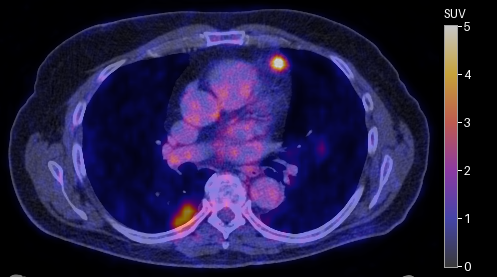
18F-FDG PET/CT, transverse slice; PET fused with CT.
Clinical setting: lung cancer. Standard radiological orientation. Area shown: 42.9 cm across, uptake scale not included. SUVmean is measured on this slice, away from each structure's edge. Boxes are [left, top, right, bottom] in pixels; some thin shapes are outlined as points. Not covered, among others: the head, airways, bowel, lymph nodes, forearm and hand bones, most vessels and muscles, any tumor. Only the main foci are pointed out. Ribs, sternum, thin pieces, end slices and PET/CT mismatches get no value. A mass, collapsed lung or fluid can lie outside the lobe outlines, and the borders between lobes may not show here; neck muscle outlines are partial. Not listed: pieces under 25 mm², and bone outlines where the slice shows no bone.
Chest.
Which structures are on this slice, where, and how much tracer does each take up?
Left lower lobe [261, 164, 362, 233] and [267, 170, 275, 177]: SUVmean 0.6. The right lower lobe is at [90, 166, 212, 233], SUVmean 0.6. Left upper lobe, [282, 49, 366, 166], SUVmean 0.5. The right upper lobe is at [82, 55, 186, 179], SUVmean 0.5. Myocardium: [255, 92, 277, 114]. Left atrium: [219, 126, 249, 156]. The aorta is at [181, 90, 218, 126] and [250, 177, 281, 208], SUVmean 1.7. The main pulmonary artery is at [209, 60, 257, 108], SUVmean 1.5. Pulmonary artery [167, 144, 208, 165] and [290, 166, 297, 172]: SUVmean 2.0. The left deep back muscles are at [232, 229, 271, 249], SUVmean 0.8. Right deep back muscles, [182, 227, 220, 248], SUVmean 1.1. Left scapula: outline 386,156 389,156 392,160 391,169 376,201 370,207 369,205 379,187 381,166. The right scapula is at outline 50,161 60,166 63,189 70,202 85,214 85,219 73,209 65,197 61,184 48,166. Sternum: [204, 31, 245, 45]. Vertebrae (parts of three levels): [206, 175, 215, 197] and [215, 177, 232, 186] and [221, 190, 245, 208] and [209, 206, 221, 222] and [232, 207, 243, 222] and [209, 221, 245, 237] and [222, 241, 228, 248]. Right ribs at [98, 61, 123, 80] and [73, 103, 84, 125] and [73, 144, 84, 182] and outline 204,200 210,211 189,233 160,242 139,242 119,231 112,222 141,234 163,234 195,217. Left ribs: [332, 57, 352, 79] and [363, 95, 372, 111] and [367, 127, 375, 154] and outline 358,189 362,191 351,211 323,236 303,242 267,236 267,227 284,234 305,234 318,229 332,220 and [243, 202, 265, 234].
There is a focus of increased uptake in the chest, left of the midline, next to the left upper lobe (peak above SUV 5, the top of the scale), at [272, 57, 285, 69]. A focus of increased uptake lies in the right lung field, in or next to the right lower lobe, at [176, 207, 192, 224]; peak SUV 4.4 in this picture.